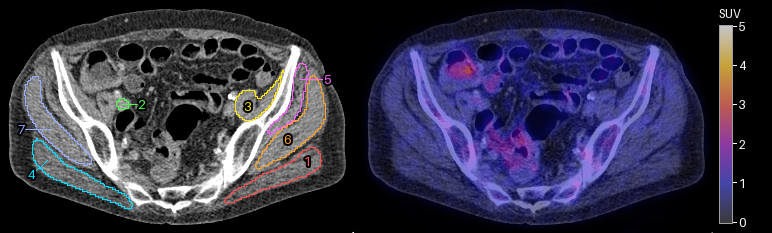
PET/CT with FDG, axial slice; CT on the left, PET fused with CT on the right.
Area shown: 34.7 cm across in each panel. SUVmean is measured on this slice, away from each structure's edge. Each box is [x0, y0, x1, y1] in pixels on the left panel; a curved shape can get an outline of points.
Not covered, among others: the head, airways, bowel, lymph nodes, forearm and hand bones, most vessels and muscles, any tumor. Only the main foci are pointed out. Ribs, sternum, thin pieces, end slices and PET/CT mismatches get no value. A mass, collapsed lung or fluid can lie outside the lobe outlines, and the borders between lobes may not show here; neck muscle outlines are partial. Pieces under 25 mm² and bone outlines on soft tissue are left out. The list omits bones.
The slice passes through the pelvis.
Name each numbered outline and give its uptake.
1: left gluteus maximus, SUVmean about 0.5
2: right iliac vein
3: left iliopsoas, SUVmean about 0.8
4: right gluteus maximus, SUVmean about 0.5
5: left gluteus minimus, SUVmean about 0.9
6: left gluteus medius, SUVmean about 0.7
7: right gluteus medius, SUVmean about 0.7
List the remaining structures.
Left iliac artery: [229, 92, 237, 99]
Right iliac artery: [113, 90, 120, 97]
Left iliac vein: [224, 101, 234, 115]
Right gluteus minimus: outline 47,64 52,69 57,99 81,130 81,137 76,137 48,105 42,82; SUVmean about 0.6
Right iliopsoas: [70, 78, 114, 122]; SUVmean about 0.8